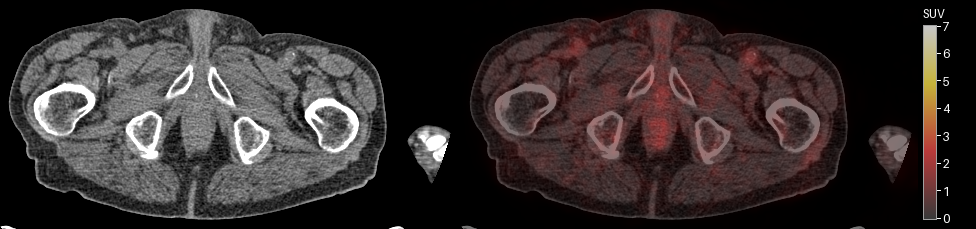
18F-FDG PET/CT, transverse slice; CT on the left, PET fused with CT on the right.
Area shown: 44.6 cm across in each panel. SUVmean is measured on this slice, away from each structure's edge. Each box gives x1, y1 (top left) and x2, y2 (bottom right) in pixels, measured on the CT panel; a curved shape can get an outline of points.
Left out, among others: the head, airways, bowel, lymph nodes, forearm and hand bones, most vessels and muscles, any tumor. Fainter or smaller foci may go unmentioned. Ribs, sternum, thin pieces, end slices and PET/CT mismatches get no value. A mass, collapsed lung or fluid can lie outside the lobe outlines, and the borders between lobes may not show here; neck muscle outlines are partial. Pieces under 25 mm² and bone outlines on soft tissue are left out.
Pelvic level.
Outlined structures:
Left gluteus maximus: x1=210 y1=155 x2=341 y2=202; SUVmean 0.4
Right gluteus maximus: x1=59 y1=143 x2=177 y2=200; SUVmean 0.4
Left iliopsoas: x1=308 y1=76 x2=327 y2=97; SUVmean 0.4
Right iliopsoas: x1=70 y1=59 x2=97 y2=82; SUVmean 0.6
Left ischium: x1=233 y1=116 x2=269 y2=163; SUVmean 0.6
Left ischium and pubic bone: x1=207 y1=66 x2=235 y2=111; SUVmean 0.7
Right ischium: x1=125 y1=110 x2=161 y2=159; SUVmean 0.7
Right pubic bone: x1=165 y1=64 x2=192 y2=100; SUVmean 0.8
Left femur: x1=305 y1=98 x2=358 y2=152; SUVmean 0.4
Right femur: x1=34 y1=83 x2=95 y2=135; SUVmean 0.3